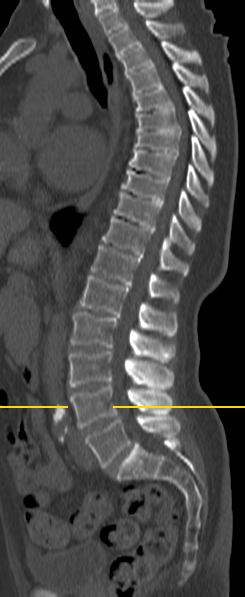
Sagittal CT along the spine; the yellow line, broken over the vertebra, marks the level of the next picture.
The slice is at L4.
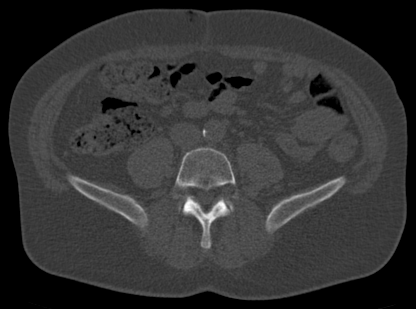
Axial CT, bone window.
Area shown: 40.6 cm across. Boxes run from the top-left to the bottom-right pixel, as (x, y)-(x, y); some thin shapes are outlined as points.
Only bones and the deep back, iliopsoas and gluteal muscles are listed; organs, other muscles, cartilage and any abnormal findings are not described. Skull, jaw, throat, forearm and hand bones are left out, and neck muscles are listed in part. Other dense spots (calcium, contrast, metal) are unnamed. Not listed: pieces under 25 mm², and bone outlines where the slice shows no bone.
| Structure | Location |
|---|---|
| L4 | (173, 148)-(234, 196) and outline (189, 197) (204, 214) (208, 214) (221, 200) (229, 209) (228, 214) (218, 216) (209, 225) (209, 247) (201, 245) (201, 222) (194, 214) (182, 213) |
| part of L5 | (227, 202)-(232, 210) |
| left iliac bone | outline (341, 175) (345, 175) (345, 184) (334, 194) (299, 211) (272, 233) (266, 230) (267, 215) (273, 205) |
| right iliac bone | outline (67, 174) (134, 198) (148, 219) (145, 231) (117, 211) (76, 190) (65, 177) |
| left paraspinal muscles | (215, 209)-(265, 265) |
| right paraspinal muscles | (147, 206)-(198, 265) |
| left psoas muscle | (236, 143)-(280, 190) |
| right psoas muscle | (129, 138)-(174, 185) |